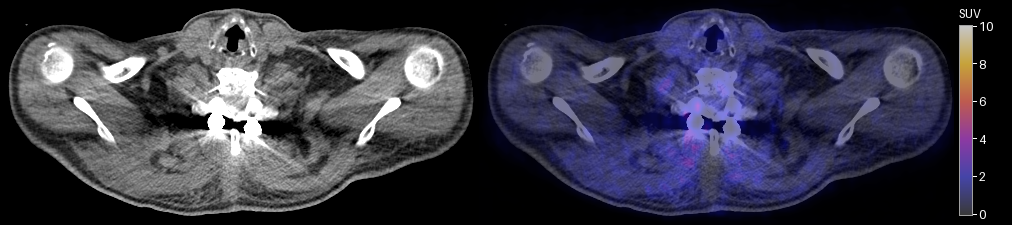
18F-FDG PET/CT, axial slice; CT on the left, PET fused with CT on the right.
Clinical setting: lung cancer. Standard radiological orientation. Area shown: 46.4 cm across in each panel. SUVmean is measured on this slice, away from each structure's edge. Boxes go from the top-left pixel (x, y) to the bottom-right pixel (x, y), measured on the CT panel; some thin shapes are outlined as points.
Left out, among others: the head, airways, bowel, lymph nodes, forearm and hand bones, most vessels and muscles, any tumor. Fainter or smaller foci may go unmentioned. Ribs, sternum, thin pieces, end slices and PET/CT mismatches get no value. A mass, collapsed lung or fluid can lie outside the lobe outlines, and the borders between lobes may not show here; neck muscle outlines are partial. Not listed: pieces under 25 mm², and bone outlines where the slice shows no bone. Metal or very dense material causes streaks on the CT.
Lower neck.
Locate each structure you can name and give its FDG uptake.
Left thyroid lobe: (259, 44) to (263, 51). Left deep back muscles (part), (244, 143) to (271, 170), SUVmean 2.0. Right deep back muscles (part) (186, 137) to (228, 173): SUVmean 2.0 outside the foci. The left clavicle is at (327, 48) to (370, 77), SUVmean 0.6. Right clavicle (88, 57) to (145, 82): SUVmean 0.6. Left humerus (403, 45) to (443, 90): SUVmean 0.4. Right humerus, (41, 43) to (75, 84), SUVmean 0.5. Left scapula, outline (391, 97) (398, 97) (399, 105) (381, 116) (376, 121) (370, 136) (359, 144) (358, 139) (362, 131), SUVmean 0.7. The right scapula is at outline (75, 95) (88, 103) (109, 132) (112, 142) (101, 135) (96, 122) (74, 103). Vertebrae (parts of three levels), (219, 68) to (257, 76) and (207, 73) to (267, 96) and (193, 97) to (246, 121) and (247, 99) to (258, 110) and (258, 100) to (277, 116), SUVmean 1.6.
There is a focus of increased uptake at the edge of the right deep back muscles (peak SUV 3.4 in this picture), at (205, 129) to (220, 152). There is a focus of increased uptake in the right deep back muscles (peak SUV 3.4 in this picture), at (203, 157) to (214, 167). Focal uptake in the lower neck, right of the midline, next to the spine, at (204, 112) to (210, 118): peak SUV 3.2 in this picture. At the edge of a vertebra, degenerative change or muscle can take up FDG; infection, inflammation or a tumor can look the same.